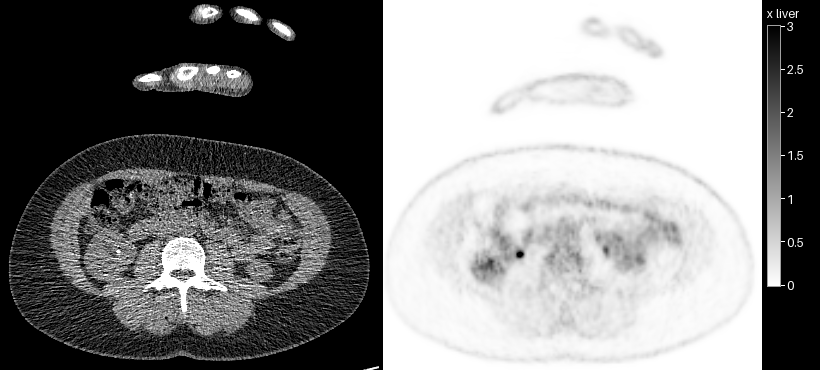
[18F]FDG PET/CT, axial view; CT on the left, PET in inverted gray scale on the right.
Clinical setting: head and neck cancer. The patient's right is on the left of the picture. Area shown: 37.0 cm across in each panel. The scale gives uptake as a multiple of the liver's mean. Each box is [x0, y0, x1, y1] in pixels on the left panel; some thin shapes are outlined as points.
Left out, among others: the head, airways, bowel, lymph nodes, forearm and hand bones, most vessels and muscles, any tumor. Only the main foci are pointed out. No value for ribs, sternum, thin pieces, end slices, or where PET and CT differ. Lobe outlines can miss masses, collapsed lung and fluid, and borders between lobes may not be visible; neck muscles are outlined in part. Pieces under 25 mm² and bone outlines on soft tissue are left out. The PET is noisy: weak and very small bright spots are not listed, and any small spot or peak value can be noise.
Abdomen.
Structures:
Left kidney: [244, 259, 272, 282]
Right kidney: [84, 233, 134, 281]; mean uptake 1.0 times the liver's
Liver: [78, 194, 92, 218]
Aorta: [181, 223, 195, 235]
Inferior vena cava: [158, 225, 178, 236]
Left deep back muscles: [189, 292, 248, 333]; mean uptake 0.3 times the liver's
Right deep back muscles: [117, 292, 179, 331]; mean uptake 0.3 times the liver's
Left psoas: [206, 241, 233, 279]; mean uptake 0.3 times the liver's
Right psoas: [134, 243, 161, 277]; mean uptake 0.3 times the liver's
Vertebra: outline 176,238 187,238 200,245 204,253 204,274 225,288 206,290 190,285 185,290 185,310 182,310 182,295 175,285 164,285 159,289 147,287 163,273 162,252; mean uptake 0.9 times the liver's
Increased uptake in or close to the right kidney lies at [105, 260, 109, 267] and [133, 251, 140, 257]; brightest of these: peak above 3 times the liver's mean, the top of the scale.